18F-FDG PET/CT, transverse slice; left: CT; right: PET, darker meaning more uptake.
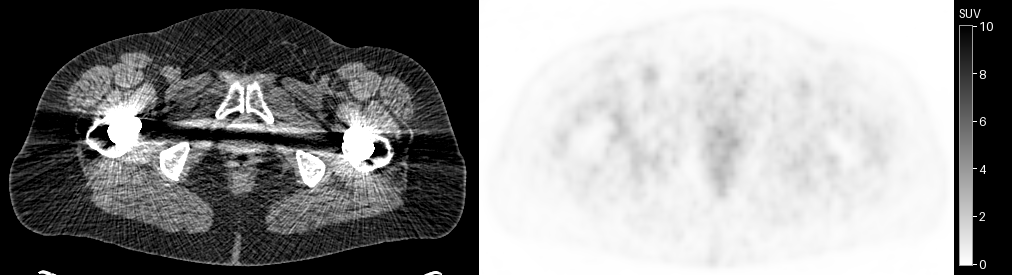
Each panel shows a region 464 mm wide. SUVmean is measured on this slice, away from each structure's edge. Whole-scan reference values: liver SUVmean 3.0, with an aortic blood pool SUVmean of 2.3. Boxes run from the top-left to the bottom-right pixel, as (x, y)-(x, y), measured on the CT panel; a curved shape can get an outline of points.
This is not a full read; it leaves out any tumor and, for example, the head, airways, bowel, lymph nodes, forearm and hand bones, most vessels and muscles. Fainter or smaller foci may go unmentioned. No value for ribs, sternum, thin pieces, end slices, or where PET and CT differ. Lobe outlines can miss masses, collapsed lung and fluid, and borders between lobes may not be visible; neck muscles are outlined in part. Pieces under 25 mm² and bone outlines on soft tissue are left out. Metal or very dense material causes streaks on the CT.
The slice passes through the pelvis.
The right femoral artery is at (163, 67)-(170, 74). Left gluteus maximus, (269, 181)-(396, 234), mean SUV 0.6. Right gluteus maximus (89, 164)-(210, 231): mean SUV 0.6. The left iliopsoas muscle is at (342, 107)-(349, 112). Left pubis (246, 79)-(278, 131): mean SUV 1.5. Left pelvic bone (293, 150)-(324, 186): mean SUV 1.2. The right pelvic bone is at (160, 142)-(188, 180), mean SUV 1.4. Right pubis (216, 81)-(242, 120): mean SUV 1.4. The left femur is at (342, 126)-(390, 173), mean SUV 0.6. Right femur (87, 110)-(141, 157): mean SUV 0.6.